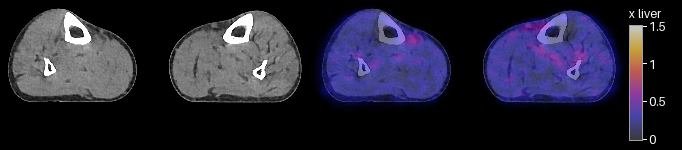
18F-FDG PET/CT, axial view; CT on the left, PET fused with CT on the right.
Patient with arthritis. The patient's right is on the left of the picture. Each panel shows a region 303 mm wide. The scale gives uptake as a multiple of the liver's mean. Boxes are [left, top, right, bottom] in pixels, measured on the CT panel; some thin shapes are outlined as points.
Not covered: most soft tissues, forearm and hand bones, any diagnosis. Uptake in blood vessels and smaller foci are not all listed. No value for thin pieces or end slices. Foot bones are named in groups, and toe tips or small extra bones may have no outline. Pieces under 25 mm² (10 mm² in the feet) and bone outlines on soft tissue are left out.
Lower legs.
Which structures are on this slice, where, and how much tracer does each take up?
On this slice:
- Left fibula: [253, 61, 267, 78]
- Right fibula: [44, 58, 55, 75]
- Left tibia: [224, 13, 254, 44]; mean uptake 0.2 times the liver's
- Right tibia: [64, 11, 91, 44]; mean uptake 0.2 times the liver's